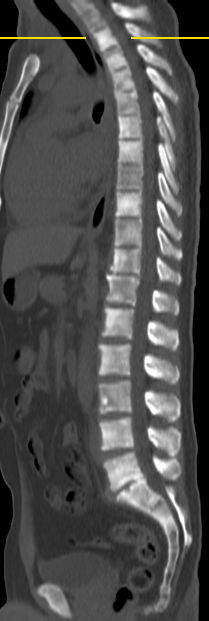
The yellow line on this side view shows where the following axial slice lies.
Level: T2.
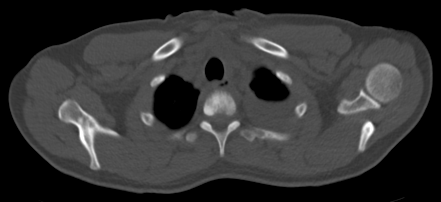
CT, axial slice, bone window.
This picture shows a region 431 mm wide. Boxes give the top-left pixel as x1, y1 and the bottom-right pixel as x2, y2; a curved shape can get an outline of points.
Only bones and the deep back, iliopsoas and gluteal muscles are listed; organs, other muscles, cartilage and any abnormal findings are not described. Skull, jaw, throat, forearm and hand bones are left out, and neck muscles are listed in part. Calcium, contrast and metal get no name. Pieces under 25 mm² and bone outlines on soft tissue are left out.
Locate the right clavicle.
At x1=151 y1=37 x2=184 y2=62.
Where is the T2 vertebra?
At x1=203 y1=92 x2=235 y2=115 and x1=200 y1=124 x2=238 y2=155.
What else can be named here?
Right 3rd rib: x1=173 y1=133 x2=181 y2=137
Left 1st rib: x1=276 y1=71 x2=291 y2=84
Left scapula: x1=338 y1=87 x2=381 y2=151
Left 2nd rib: x1=295 y1=104 x2=306 y2=117
Left humerus: x1=364 y1=63 x2=401 y2=103
Right 2nd rib: x1=141 y1=113 x2=154 y2=124
Right deep back muscles: x1=185 y1=133 x2=217 y2=160
Part of T3: x1=242 y1=130 x2=253 y2=140 and x1=187 y1=133 x2=195 y2=140 and x1=228 y1=121 x2=238 y2=126
Left deep back muscles: x1=227 y1=135 x2=255 y2=158
Left clavicle: x1=245 y1=37 x2=289 y2=58
Left 3rd rib: x1=252 y1=129 x2=288 y2=140
Right 1st rib: x1=150 y1=74 x2=164 y2=87
Right scapula: outline 68,99 76,101 116,134 96,138 94,148 100,165 97,169 90,165 90,157 80,142 77,127 59,118 58,109